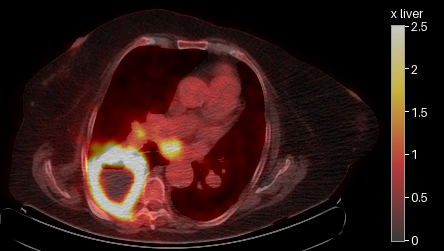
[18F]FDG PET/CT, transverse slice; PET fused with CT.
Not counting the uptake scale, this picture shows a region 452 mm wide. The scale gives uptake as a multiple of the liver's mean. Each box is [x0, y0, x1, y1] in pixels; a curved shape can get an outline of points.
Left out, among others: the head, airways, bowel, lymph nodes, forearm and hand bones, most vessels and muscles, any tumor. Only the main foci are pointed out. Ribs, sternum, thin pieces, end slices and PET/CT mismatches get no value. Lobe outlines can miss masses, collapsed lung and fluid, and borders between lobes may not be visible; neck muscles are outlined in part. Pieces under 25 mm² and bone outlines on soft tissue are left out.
Chest.
Structures:
Lower lobe of the left lung: [172, 156, 238, 220]; about 0.3 x liver
Lower lobe of the right lung: [145, 153, 167, 169] and [97, 139, 121, 144]
Middle lobe of the right lung: [91, 82, 167, 144]; about 0.5 x liver
Upper lobe of the left lung: [208, 64, 265, 193]; about 0.3 x liver
Upper lobe of the right lung: [108, 46, 206, 106]; about 0.2 x liver
Aorta: [180, 77, 208, 105] and [166, 161, 193, 187]; about 0.8 x liver
Right ventricular outflow tract where it becomes the main pulmonary artery: [211, 68, 237, 109]; about 0.8 x liver
Pulmonary artery: [163, 121, 183, 134]
Left paraspinal muscles: [157, 218, 181, 228]
Right paraspinal muscles: [125, 216, 148, 228]
Left scapula: [256, 160, 289, 192]
Right scapula: [45, 161, 69, 196]
Sternum: [176, 40, 210, 49]
Vertebra: [143, 178, 164, 203] and [129, 208, 171, 220]; about 0.9 x liver
Right ribs: [88, 112, 95, 135] and [81, 152, 86, 177] and [88, 200, 111, 220]
Left ribs: [241, 56, 266, 99] and [265, 126, 269, 144] and [252, 163, 262, 187] and [199, 210, 234, 226]
Increased uptake in the chest, right of the midline, next to the spine covers [86, 142, 148, 220] (peak above the display maximum of 2.5 x liver). There is a focus of increased uptake in the chest, left of the midline, next to the lower lobe of the right lung (peak above the display maximum of 2.5 x liver), at [160, 139, 181, 157]. A focus of increased uptake lies in the chest, right of the midline, at [136, 129, 144, 137]; up to 1.8 x liver.